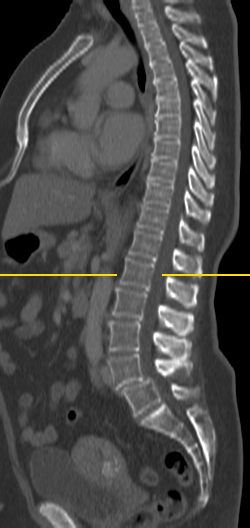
Sagittal CT along the spine; the yellow line, broken over the vertebra, marks the level of the next picture.
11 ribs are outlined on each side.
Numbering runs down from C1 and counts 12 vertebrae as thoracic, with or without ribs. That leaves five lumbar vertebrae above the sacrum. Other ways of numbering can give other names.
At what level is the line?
Level: L1.
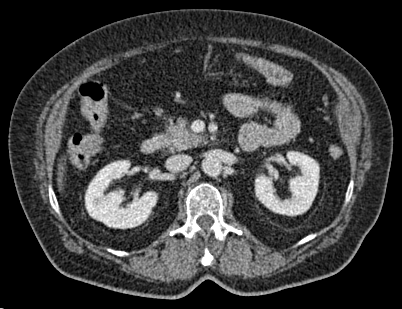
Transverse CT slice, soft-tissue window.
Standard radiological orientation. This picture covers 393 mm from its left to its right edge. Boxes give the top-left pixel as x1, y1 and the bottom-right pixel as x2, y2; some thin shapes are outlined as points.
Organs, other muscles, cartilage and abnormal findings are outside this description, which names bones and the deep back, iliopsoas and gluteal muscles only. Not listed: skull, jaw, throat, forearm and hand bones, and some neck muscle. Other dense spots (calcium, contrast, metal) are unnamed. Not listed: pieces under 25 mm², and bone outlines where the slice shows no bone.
| Structure | Location |
|---|---|
| part of T12 | x1=202 y1=251 x2=212 y2=264 |
| L1 vertebra | outline 201,184 217,188 221,218 241,233 230,230 222,240 212,227 215,218 201,214 195,218 200,229 195,230 191,237 187,238 181,232 170,235 184,226 188,193 |
| left 10th rib | x1=346 y1=180 x2=353 y2=201 |
| left 11th rib | x1=298 y1=234 x2=316 y2=244 |
| right 10th rib | x1=49 y1=185 x2=57 y2=212 |
| right 11th rib | x1=107 y1=248 x2=126 y2=255 |
| left deep back muscles | x1=214 y1=236 x2=279 y2=275 |
| right deep back muscles | x1=134 y1=239 x2=199 y2=278 |